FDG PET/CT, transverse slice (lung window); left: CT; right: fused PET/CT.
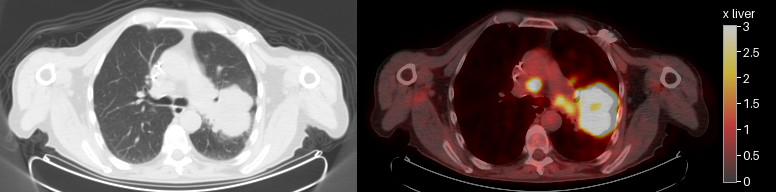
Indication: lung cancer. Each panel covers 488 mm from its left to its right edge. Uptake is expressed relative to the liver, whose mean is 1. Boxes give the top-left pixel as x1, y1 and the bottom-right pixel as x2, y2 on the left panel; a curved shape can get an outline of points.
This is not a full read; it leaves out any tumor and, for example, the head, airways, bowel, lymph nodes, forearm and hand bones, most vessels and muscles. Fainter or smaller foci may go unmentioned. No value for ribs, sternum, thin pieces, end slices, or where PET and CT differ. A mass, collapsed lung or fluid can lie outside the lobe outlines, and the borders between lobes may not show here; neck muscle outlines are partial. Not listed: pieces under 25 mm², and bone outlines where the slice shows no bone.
The slice passes through the chest.
Anatomy and uptake:
Left lower lobe: x1=189 y1=116 x2=246 y2=161; mean uptake 0.4 times the liver's
Right lower lobe: x1=100 y1=107 x2=173 y2=164; mean uptake 0.2 times the liver's
Left upper lobe: x1=193 y1=31 x2=257 y2=91; mean uptake 0.3 times the liver's
Right upper lobe: x1=93 y1=25 x2=183 y2=129; mean uptake 0.2 times the liver's
Aorta: x1=163 y1=51 x2=186 y2=77 and x1=180 y1=110 x2=200 y2=131; mean uptake 0.8 times the liver's
Pulmonary artery: x1=188 y1=69 x2=211 y2=108; mean uptake 0.7 times the liver's
Left deep back muscles: x1=184 y1=164 x2=206 y2=175; mean uptake 0.6 times the liver's
Right deep back muscles: x1=153 y1=165 x2=175 y2=175
Left humerus: x1=300 y1=66 x2=319 y2=87; mean uptake 0.2 times the liver's
Right humerus: x1=36 y1=63 x2=55 y2=84; mean uptake 0.4 times the liver's
Left scapula: outline 268,144 269,147 262,159 249,171 242,171 243,168 250,164
Right scapula: outline 83,141 86,141 100,163 108,167 110,169 109,171 105,171 87,154 82,146
Sternum: x1=159 y1=17 x2=195 y2=28
Vertebrae (parts of two levels): x1=170 y1=127 x2=179 y2=130 and x1=164 y1=129 x2=190 y2=167 and x1=176 y1=168 x2=181 y2=173; mean uptake 0.7 times the liver's
Right ribs: x1=95 y1=54 x2=104 y2=73 and x1=88 y1=87 x2=92 y2=100 and x1=90 y1=111 x2=95 y2=124 and x1=95 y1=133 x2=103 y2=147 and x1=162 y1=147 x2=165 y2=152 and x1=111 y1=157 x2=129 y2=168
Left ribs: x1=221 y1=31 x2=227 y2=36 and x1=247 y1=54 x2=255 y2=70 and x1=258 y1=83 x2=262 y2=96 and x1=256 y1=107 x2=260 y2=121 and x1=250 y1=130 x2=257 y2=143 and x1=233 y1=151 x2=249 y2=164
An area of increased uptake lies in the chest, left of the midline, next to the left lower lobe and the left upper lobe, covering x1=195 y1=82 x2=259 y2=138; peak above 3 times the liver's mean, the top of the scale. Focal uptake in the chest, near the midline, next to the aorta, at x1=164 y1=77 x2=181 y2=93: peak above 3 times the liver's mean, the top of the scale. A focus of increased uptake lies in the left lung field, in or next to the left upper lobe, at x1=207 y1=77 x2=215 y2=85; peak uptake 2.2 times the liver's mean. Focal uptake in the chest, left of the midline, next to the pulmonary artery, at x1=192 y1=103 x2=195 y2=106: peak uptake 1.7 times the liver's mean.